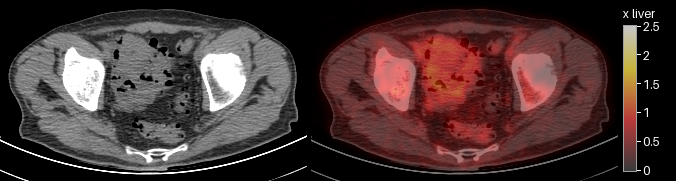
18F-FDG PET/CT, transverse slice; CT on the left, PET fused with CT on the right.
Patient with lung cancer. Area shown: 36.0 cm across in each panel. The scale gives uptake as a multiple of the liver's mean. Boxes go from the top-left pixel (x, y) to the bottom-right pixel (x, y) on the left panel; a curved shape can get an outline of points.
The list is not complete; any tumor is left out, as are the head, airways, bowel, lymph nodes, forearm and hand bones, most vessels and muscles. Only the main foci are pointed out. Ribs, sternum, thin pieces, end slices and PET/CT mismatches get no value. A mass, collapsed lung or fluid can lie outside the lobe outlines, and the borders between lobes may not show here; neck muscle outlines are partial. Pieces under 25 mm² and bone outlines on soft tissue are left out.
Pelvis.
| Structure | Location | Uptake |
|---|---|---|
| left external iliac or femoral artery | (200, 39) to (208, 46) | - |
| left external iliac or femoral vein | (194, 46) to (203, 61) | - |
| right external iliac or femoral vein | (104, 51) to (110, 61) | - |
| left gluteus maximus | (192, 100) to (279, 152) | mean uptake 0.3 times the liver's |
| right gluteus maximus | (35, 109) to (125, 157) | mean uptake 0.3 times the liver's |
| left gluteus medius | (254, 54) to (286, 103) | mean uptake 0.3 times the liver's |
| right gluteus medius | (15, 59) to (50, 108) | mean uptake 0.3 times the liver's |
| left gluteus minimus | (243, 49) to (266, 97) | mean uptake 0.3 times the liver's |
| right gluteus minimus | outline (47, 54) (51, 58) (55, 74) (72, 102) (60, 97) (43, 79) (42, 61) | mean uptake 0.4 times the liver's |
| left iliopsoas | (205, 30) to (248, 52) | mean uptake 0.3 times the liver's |
| right iliopsoas | (55, 34) to (100, 58) | mean uptake 0.5 times the liver's |
| left ilium and acetabulum | (201, 54) to (245, 111) | mean uptake 0.6 times the liver's |
| right ilium and acetabulum | (63, 48) to (103, 110) | mean uptake 0.8 times the liver's |
| sacrum | outline (184, 144) (185, 149) (171, 153) (166, 159) (163, 159) (160, 154) (153, 154) (150, 156) (150, 161) (147, 161) (141, 154) (128, 153) (126, 150) (127, 147) (139, 152) (152, 149) (171, 150) | - |